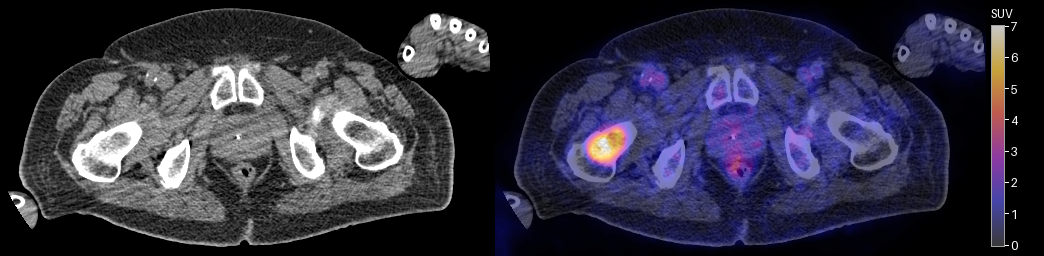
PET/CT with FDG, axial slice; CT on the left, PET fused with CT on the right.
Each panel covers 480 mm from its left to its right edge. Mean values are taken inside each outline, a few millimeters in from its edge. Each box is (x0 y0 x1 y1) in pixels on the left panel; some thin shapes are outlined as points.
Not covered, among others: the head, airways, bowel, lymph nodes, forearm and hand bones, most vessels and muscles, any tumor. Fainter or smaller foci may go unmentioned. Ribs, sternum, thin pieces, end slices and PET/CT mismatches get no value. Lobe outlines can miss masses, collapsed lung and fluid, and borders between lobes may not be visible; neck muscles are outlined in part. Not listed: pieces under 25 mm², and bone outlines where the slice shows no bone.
The slice passes through the pelvis.
| Structure | Location | Uptake |
|---|---|---|
| left femoral artery | (316 63 327 76) | - |
| right femoral artery | (146 71 156 84) | - |
| left femoral vein | (302 68 315 81) | - |
| right femoral vein | (157 73 172 87) | - |
| left gluteus maximus | (279 168 409 215) | SUVmean 0.5 |
| right gluteus maximus | (96 180 221 221) | SUVmean 0.6 |
| left iliopsoas | (336 77 369 112) | SUVmean 0.9 |
| right iliopsoas | (111 88 139 116) | SUVmean 0.8 |
| left ischium | (290 127 324 179) | SUVmean 1.5 |
| left hip bone | (239 65 262 106) | SUVmean 1.2 |
| right ischium | (157 139 189 187) | SUVmean 1.4 |
| right pubic bone | (210 65 235 109) | SUVmean 1.7 |
| left femur | (330 109 402 169) and (312 106 323 121) | SUVmean 0.7 |
| right femur | (73 120 142 182) | SUVmean 0.6 outside the focus |
There is a focus of increased uptake in the right femur (peak above SUV 7, the top of the scale), at (93 128 128 161).